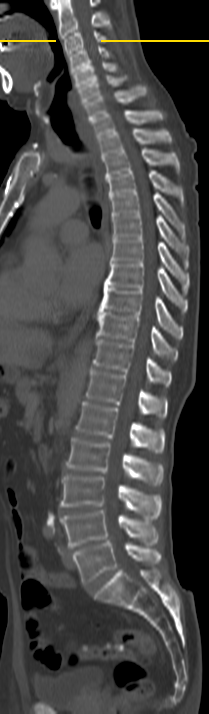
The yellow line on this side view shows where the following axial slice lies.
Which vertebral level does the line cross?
Level: C3.
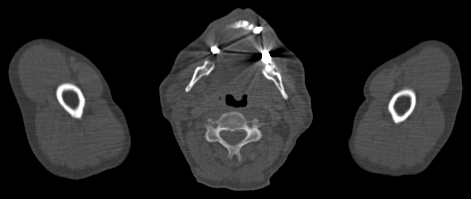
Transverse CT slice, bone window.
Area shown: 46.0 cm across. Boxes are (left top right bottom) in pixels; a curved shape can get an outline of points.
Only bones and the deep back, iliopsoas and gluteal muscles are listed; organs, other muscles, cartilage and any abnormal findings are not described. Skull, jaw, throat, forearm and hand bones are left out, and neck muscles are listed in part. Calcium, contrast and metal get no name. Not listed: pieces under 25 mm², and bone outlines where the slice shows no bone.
[{"structure": "C3 vertebra", "location": "(205 113 263 159)"}, {"structure": "left humerus", "location": "(388 88 415 124)"}, {"structure": "right humerus", "location": "(56 82 85 119)"}]